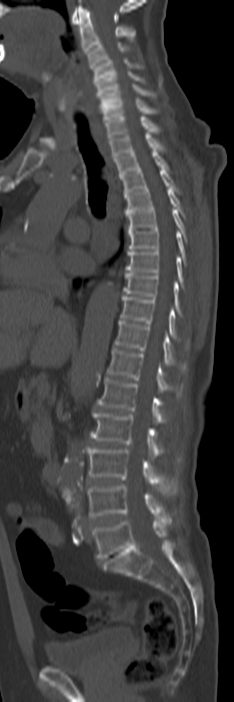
CT, side view through the middle of the spine, bone window.
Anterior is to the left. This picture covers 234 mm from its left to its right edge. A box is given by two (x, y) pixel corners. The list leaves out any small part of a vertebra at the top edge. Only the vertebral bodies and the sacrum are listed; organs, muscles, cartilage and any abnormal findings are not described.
Vertebral bodies, top to bottom:
C1: (71, 9)-(78, 23) (front arch)
C2: (79, 6)-(99, 53) (with the dens)
C3: (88, 48)-(105, 63)
C4: (95, 62)-(113, 77)
C5: (96, 75)-(116, 89)
C6: (100, 90)-(119, 104)
C7: (103, 105)-(122, 119)
T1: (107, 120)-(126, 134)
T2: (110, 138)-(131, 154)
T3: (116, 156)-(136, 172)
T4: (123, 173)-(144, 191)
T5: (127, 191)-(152, 212)
T6: (130, 210)-(155, 227)
T7: (130, 231)-(158, 248)
T8: (130, 252)-(158, 272)
T9: (127, 276)-(158, 296)
T10: (123, 297)-(153, 321)
T11: (117, 324)-(149, 347)
T12: (109, 351)-(142, 377)
L1: (101, 381)-(136, 407)
L2: (96, 414)-(133, 443)
L3: (90, 450)-(128, 476)
L4: (89, 486)-(126, 515)
L5: (95, 522)-(133, 557)
Sacrum and coccyx: (103, 540)-(201, 692)